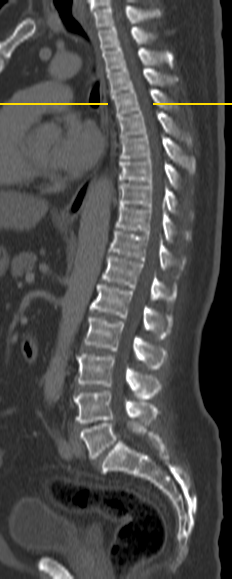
The yellow line on this side view shows where the following axial slice lies.
The slice is at T5.
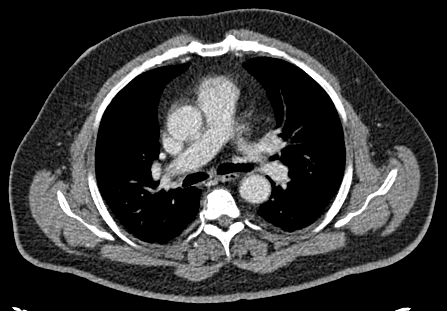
CT, axial slice, soft-tissue window.
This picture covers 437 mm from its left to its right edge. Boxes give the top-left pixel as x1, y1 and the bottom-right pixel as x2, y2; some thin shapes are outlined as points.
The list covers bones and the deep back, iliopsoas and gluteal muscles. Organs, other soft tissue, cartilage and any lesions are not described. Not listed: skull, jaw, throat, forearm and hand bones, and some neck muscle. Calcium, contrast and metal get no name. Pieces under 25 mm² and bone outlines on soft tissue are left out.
| Structure | Location |
|---|---|
| T5 | x1=205 y1=190 x2=238 y2=219 and outline 238,224 242,224 243,227 231,237 226,250 216,236 205,230 207,226 226,232 |
| left rib 4 | outline 290,58 312,70 333,90 336,99 343,107 346,120 324,87 |
| left rib 5 | outline 350,169 349,188 340,208 336,210 329,222 313,231 327,217 328,210 336,200 345,175 |
| left rib 6 | x1=245 y1=220 x2=259 y2=228 |
| right rib 4 | outline 145,63 149,66 145,66 113,95 106,108 102,110 98,123 96,126 94,125 97,112 111,90 |
| right rib 5 | outline 90,180 95,184 102,205 116,228 135,245 122,239 103,219 91,194 |
| right rib 6 | x1=189 y1=213 x2=205 y2=238 |
| sternum | x1=197 y1=39 x2=227 y2=55 |
| left scapula | outline 392,170 395,170 395,177 384,193 373,196 359,213 345,223 336,225 348,214 359,210 367,198 380,188 |
| right scapula | outline 59,192 76,216 108,234 111,238 97,235 80,220 67,214 59,203 |
| left paraspinal muscles | x1=231 y1=233 x2=267 y2=259 |
| right paraspinal muscles | x1=188 y1=238 x2=223 y2=263 |